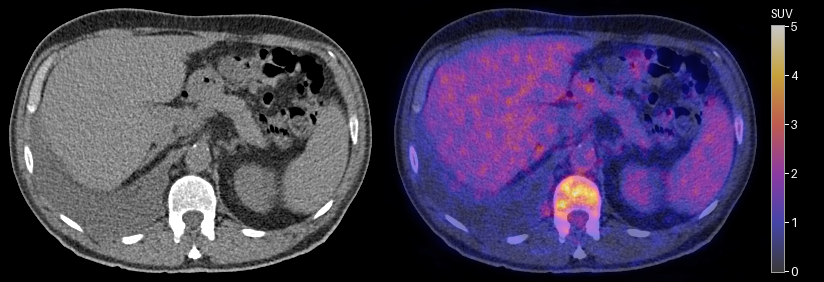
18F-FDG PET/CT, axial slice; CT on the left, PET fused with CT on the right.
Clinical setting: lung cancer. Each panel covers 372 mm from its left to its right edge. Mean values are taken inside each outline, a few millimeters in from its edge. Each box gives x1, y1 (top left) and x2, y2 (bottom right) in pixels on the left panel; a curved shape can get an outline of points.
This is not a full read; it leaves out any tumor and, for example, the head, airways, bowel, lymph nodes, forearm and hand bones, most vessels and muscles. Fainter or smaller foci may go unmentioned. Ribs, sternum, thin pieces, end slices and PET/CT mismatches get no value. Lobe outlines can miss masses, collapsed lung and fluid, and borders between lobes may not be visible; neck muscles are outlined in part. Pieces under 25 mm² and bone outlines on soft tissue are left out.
Abdomen.
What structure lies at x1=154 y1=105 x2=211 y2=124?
Portal or splenic vein, mean SUV 1.3, below the liver.
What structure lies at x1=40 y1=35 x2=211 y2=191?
Liver, mean SUV 1.8.
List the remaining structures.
Pancreas: outline 220,91 244,100 254,124 265,139 264,147 243,139 234,120 224,111 212,110 202,114 194,110 200,100; mean SUV 1.4, below the liver
Left adrenal: x1=225 y1=139 x2=244 y2=151
Right adrenal: x1=140 y1=146 x2=162 y2=168
Vertebrae (parts of two levels): x1=169 y1=175 x2=214 y2=241 and x1=202 y1=228 x2=207 y2=235 and x1=189 y1=248 x2=199 y2=258; mean SUV 3.3
Right paraspinal muscles: x1=126 y1=232 x2=188 y2=261; mean SUV 0.7
Aorta: x1=185 y1=143 x2=211 y2=170; mean SUV 1.6, similar to the liver
Spleen: x1=283 y1=105 x2=347 y2=211; mean SUV 1.8, similar to the liver
Left ribs: x1=349 y1=117 x2=358 y2=142 and x1=315 y1=200 x2=331 y2=216 and x1=242 y1=229 x2=264 y2=236
Right ribs: x1=25 y1=146 x2=31 y2=171 and x1=60 y1=214 x2=80 y2=230 and x1=122 y1=235 x2=142 y2=242
Stomach with its contents: x1=186 y1=68 x2=222 y2=99; mean SUV 1.6, similar to the liver
Left kidney: x1=234 y1=165 x2=273 y2=211; mean SUV 1.6, similar to the liver
Left paraspinal muscles: x1=203 y1=228 x2=282 y2=261; mean SUV 0.6
IVC: x1=154 y1=128 x2=176 y2=145